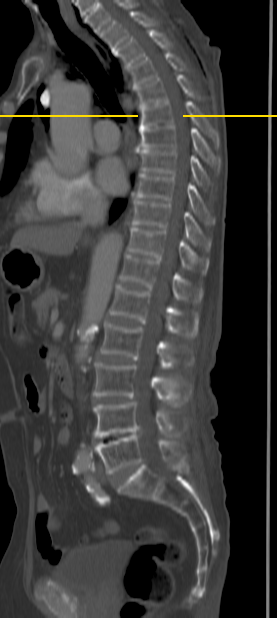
Sagittal CT along the spine; the yellow line, broken over the vertebra, marks the level of the next picture.
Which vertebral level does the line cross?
The line crosses the T6 vertebral body.
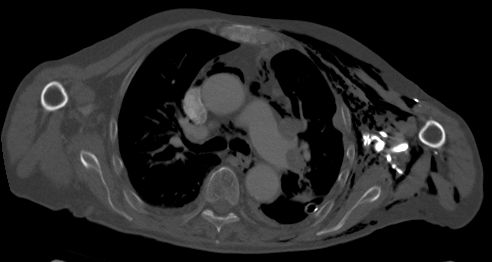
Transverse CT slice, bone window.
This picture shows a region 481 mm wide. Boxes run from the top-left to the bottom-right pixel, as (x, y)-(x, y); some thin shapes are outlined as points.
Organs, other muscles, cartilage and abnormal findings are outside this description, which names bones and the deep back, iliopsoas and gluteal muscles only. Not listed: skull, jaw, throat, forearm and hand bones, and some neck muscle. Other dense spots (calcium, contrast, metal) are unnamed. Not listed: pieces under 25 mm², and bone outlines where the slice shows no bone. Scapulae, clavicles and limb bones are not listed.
| Structure | Location |
|---|---|
| T6 vertebra | (204, 167)-(239, 204) and outline (204, 210) (213, 213) (215, 216) (234, 215) (239, 220) (224, 223) (218, 231) (210, 220) (201, 215) |
| left 3rd rib | (341, 105)-(350, 127) |
| left 4th rib | (346, 145)-(354, 161) |
| left 5th rib | (338, 172)-(348, 186) |
| left 6th rib | (314, 201)-(333, 224) |
| right 3rd rib | (120, 62)-(139, 94) |
| right 4th rib | (111, 119)-(116, 141) |
| right 5th rib | (112, 156)-(122, 174) |
| right 6th rib | (123, 190)-(143, 212) |
| right 7th rib | (184, 203)-(203, 220) |
| sternum | (226, 25)-(262, 42) |
| left deep back muscles | (223, 224)-(257, 241) |
| right deep back muscles | (184, 219)-(214, 238) |